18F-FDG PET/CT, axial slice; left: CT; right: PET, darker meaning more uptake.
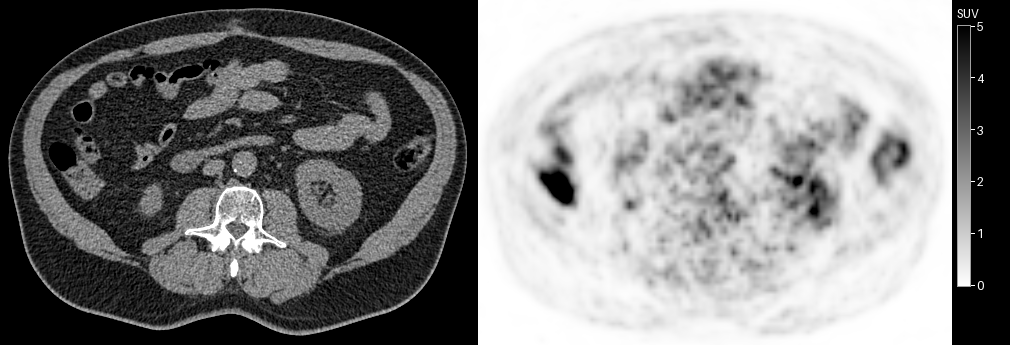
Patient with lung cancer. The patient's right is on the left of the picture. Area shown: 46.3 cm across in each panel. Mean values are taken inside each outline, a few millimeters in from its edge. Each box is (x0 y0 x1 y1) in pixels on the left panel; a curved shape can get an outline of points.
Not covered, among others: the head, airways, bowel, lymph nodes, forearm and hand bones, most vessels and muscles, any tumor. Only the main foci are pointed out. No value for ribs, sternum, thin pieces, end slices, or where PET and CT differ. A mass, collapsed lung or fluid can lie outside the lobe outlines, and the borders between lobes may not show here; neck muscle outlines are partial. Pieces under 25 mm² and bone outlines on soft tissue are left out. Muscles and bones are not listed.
The slice passes through the abdomen.
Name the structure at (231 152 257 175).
Aorta, mean SUV 2.2.
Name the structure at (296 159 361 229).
Left kidney, mean SUV 2.6.
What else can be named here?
IVC: (202 159 224 175); mean SUV 1.4
Right kidney: (139 184 161 214); mean SUV 1.9
Increased uptake in or close to the left kidney lies at (314 176 324 186), (331 199 340 216) and (332 181 341 193); brightest of these: peak above the display maximum of SUV 5.
There is also increased uptake at (62 169 95 203), (422 144 427 157) and (80 149 88 159) (brightest of these: peak above the display maximum of SUV 5), outside the named organs.